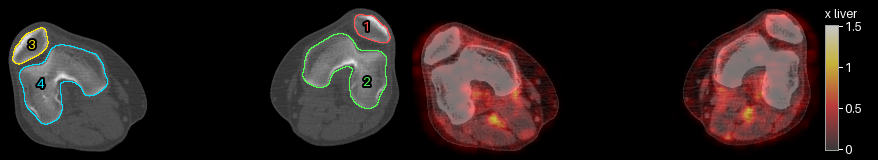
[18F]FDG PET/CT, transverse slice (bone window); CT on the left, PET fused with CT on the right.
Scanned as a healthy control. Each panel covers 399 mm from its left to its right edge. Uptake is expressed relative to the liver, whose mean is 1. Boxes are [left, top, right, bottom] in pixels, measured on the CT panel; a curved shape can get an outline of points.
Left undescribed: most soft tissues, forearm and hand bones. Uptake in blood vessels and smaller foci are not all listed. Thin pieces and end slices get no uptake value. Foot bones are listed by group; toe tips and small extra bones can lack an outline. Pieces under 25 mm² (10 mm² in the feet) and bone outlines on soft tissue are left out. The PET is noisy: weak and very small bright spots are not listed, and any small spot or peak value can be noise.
Level of the knees.
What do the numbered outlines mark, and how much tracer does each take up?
1: left patella, mean uptake 0.1 times the liver's
2: left femur, mean uptake 0.1 times the liver's
3: right patella, mean uptake 0.1 times the liver's
4: right femur, mean uptake 0.1 times the liver's